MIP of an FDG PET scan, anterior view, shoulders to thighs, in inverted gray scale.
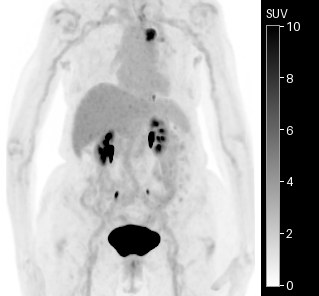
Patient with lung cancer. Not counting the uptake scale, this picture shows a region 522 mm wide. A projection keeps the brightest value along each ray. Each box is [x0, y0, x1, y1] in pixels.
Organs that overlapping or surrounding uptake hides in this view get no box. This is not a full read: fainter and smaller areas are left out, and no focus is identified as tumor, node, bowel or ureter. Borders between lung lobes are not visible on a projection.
Organs that stand out:
- Heart: [114, 58, 175, 104]; peak SUV 3.7 in this picture
- Liver: [71, 83, 163, 160]; projected value about SUV 3.5
- Spleen: [151, 99, 191, 136]; projected value about SUV 2.5
- Left kidney: [145, 114, 171, 159]; peak above SUV 10, the top of the scale
- Right kidney: [92, 127, 118, 170]; peak above SUV 10, the top of the scale
- Urinary bladder: [107, 223, 161, 257]; peak above SUV 10, the top of the scale
There is a focus of increased uptake over the aorta (peak above SUV 10, the top of the scale), at [144, 28, 156, 42].
Further areas of uptake project over the abdomen or pelvis at [113, 190, 119, 199]; peak above SUV 10, the top of the scale.